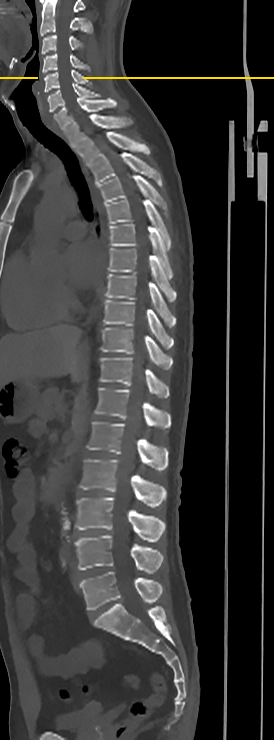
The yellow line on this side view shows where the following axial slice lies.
The line runs through the body of C5.
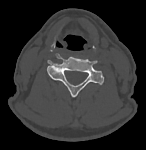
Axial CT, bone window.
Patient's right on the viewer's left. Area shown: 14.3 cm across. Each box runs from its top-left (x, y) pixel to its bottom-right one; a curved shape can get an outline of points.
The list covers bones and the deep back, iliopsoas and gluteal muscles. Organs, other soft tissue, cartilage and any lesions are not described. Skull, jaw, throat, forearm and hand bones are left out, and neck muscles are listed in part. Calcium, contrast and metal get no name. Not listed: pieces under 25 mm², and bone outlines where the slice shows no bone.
Labeled structures:
C5: (46, 55) to (104, 100)